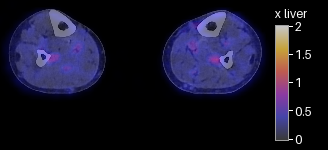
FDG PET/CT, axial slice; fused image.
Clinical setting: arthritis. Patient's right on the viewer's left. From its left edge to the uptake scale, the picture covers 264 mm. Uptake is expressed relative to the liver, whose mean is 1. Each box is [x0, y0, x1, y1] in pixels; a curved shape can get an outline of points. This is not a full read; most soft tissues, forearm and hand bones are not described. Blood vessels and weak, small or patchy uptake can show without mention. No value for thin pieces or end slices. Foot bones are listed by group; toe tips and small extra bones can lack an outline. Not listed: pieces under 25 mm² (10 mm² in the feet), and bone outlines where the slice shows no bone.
Lower legs.
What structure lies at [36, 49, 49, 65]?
Right fibula.
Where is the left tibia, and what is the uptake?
At [198, 11, 226, 36]; about 0.2 x liver.
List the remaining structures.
Left fibula: [221, 51, 233, 67]
Right tibia: [49, 9, 75, 36]; about 0.2 x liver